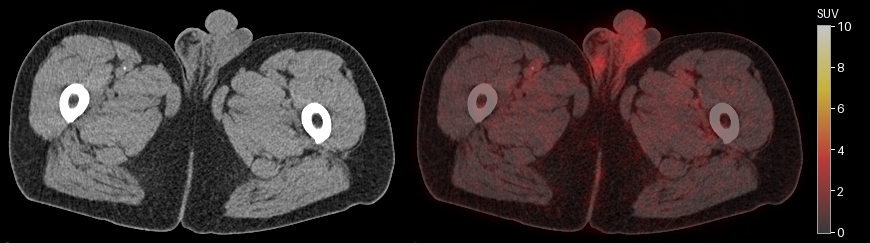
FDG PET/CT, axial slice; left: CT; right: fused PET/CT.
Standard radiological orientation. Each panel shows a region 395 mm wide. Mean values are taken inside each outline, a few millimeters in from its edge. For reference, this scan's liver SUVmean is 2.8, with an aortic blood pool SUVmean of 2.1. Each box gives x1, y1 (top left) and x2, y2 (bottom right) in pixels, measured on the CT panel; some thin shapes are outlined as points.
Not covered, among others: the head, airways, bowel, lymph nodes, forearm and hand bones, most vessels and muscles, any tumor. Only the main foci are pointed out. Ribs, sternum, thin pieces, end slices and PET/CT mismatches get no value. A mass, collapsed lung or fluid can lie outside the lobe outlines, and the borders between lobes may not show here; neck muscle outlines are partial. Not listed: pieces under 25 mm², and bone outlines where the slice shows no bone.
Level of the upper thighs, below the pelvic bones.
Left gluteus maximus x1=232 y1=155 x2=343 y2=216: mean SUV 0.7. The right gluteus maximus is at x1=52 y1=143 x2=137 y2=200, mean SUV 0.7. Left femur x1=302 y1=102 x2=330 y2=142: mean SUV 0.8. Right femur, x1=59 y1=83 x2=89 y2=121, mean SUV 0.9.